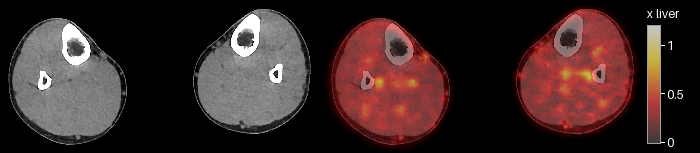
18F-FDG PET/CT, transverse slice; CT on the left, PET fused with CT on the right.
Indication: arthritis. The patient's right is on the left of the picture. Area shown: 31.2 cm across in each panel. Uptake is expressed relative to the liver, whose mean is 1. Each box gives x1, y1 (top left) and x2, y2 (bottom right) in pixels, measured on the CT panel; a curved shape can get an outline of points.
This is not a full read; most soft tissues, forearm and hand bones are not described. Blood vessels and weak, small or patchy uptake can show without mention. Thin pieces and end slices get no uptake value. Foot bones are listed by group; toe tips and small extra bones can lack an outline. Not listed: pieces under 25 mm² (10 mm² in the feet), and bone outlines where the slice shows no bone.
Lower legs.
The left fibula is at x1=270 y1=63 x2=282 y2=83. Right fibula: x1=37 y1=70 x2=50 y2=89. Left tibia, x1=230 y1=14 x2=260 y2=57, mean uptake 0.1 times the liver's. The right tibia is at x1=61 y1=23 x2=90 y2=65, mean uptake 0.1 times the liver's.